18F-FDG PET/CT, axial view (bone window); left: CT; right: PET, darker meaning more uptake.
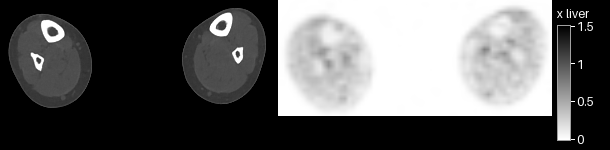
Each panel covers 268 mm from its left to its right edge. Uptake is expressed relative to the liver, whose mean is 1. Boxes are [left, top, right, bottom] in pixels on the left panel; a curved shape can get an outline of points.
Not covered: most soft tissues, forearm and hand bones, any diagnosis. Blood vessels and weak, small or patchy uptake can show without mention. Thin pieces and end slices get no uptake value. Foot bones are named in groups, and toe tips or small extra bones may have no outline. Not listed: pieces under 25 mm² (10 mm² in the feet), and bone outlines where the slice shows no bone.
Lower legs.
| Structure | Location | Uptake |
|---|---|---|
| left fibula | [233, 46, 244, 64] | - |
| right fibula | [30, 52, 43, 71] | - |
| left tibia | [210, 11, 233, 37] | mean uptake 0.1 times the liver's |
| right tibia | [41, 18, 64, 42] | mean uptake 0.1 times the liver's |